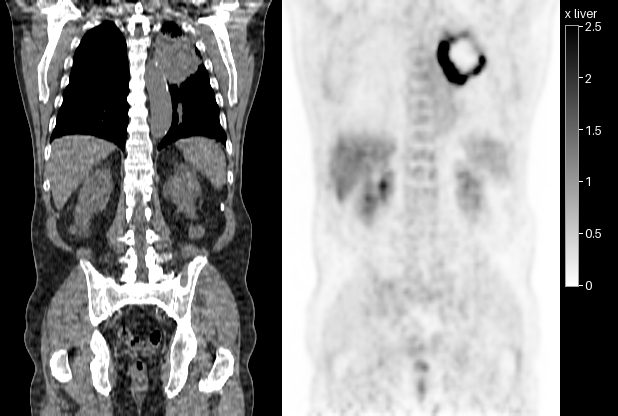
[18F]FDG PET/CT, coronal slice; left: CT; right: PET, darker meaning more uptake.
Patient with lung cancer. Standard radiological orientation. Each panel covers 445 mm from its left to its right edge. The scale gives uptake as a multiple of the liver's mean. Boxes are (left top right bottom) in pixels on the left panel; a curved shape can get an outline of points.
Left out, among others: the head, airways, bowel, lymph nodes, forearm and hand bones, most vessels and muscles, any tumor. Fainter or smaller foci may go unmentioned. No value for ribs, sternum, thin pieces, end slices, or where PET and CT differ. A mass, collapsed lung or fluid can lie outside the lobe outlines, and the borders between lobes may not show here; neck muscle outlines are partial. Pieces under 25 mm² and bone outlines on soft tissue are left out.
The plane lies in the back part of the trunk.
Structures:
Left kidney: (166 163 200 215)
Right kidney: (74 169 110 227); mean uptake 1.2 times the liver's
Liver: (47 134 114 209); mean uptake on this slice 1.1 times the whole liver's mean
Left lower lobe: (158 69 225 149); mean uptake 0.3 times the liver's
Right lower lobe: (51 56 128 149); mean uptake 0.3 times the liver's
Left upper lobe: (161 22 179 30)
Right upper lobe: (73 22 126 62); mean uptake 0.3 times the liver's
Spleen: (175 138 225 187); mean uptake 0.7 times the liver's
Aorta: (150 66 171 140); mean uptake 0.7 times the liver's
Left deep back muscles: (144 0 157 15); mean uptake 0.5 times the liver's
Right deep back muscles: (117 0 132 18); mean uptake 0.5 times the liver's
Right gluteus maximus: (45 322 49 331)
Left gluteus medius: (197 266 237 346); mean uptake 0.3 times the liver's
Right gluteus medius: (48 266 84 349); mean uptake 0.3 times the liver's
Left gluteus minimus: (196 319 207 340)
Left psoas: (158 216 165 230)
Right psoas: (109 194 123 240); mean uptake 0.2 times the liver's
Left ilium, acetabulum and ischium: (165 256 206 396); mean uptake 0.4 times the liver's
Right hip bone: (90 332 110 396); mean uptake 0.4 times the liver's
Right ilium: (80 260 107 324); mean uptake 0.6 times the liver's
Sacrum: (103 278 175 315); mean uptake 0.6 times the liver's
Left clavicle: (194 0 204 2)
Left femur: (199 347 233 393); mean uptake 0.2 times the liver's
Right femur: (50 350 71 381); mean uptake 0.2 times the liver's
Left humerus: (219 0 237 15)
Right humerus: (37 0 61 15); mean uptake 0.3 times the liver's
Left scapula: outline 214,9 221,9 221,12 228,16 225,27 236,72 236,102 233,102 232,105 230,105 228,99 230,78 215,34 211,27 208,27 207,24 201,24 199,21 199,19 204,19 205,16 210,16; mean uptake 0.3 times the liver's
Right scapula: outline 62,0 70,0 76,9 80,9 80,15 79,18 70,18 61,28 61,33 47,66 46,83 48,96 47,102 43,102 40,99 38,66 48,46 48,16 50,13 57,12; mean uptake 0.5 times the liver's
Vertebrae (parts of 17 levels): (135 3 141 12) and (130 16 148 24) and (127 25 134 37) and (142 25 149 33) and (129 41 146 55) and (129 56 145 68) and (131 69 144 83) and (130 84 144 96) and (130 97 146 112) and (129 113 146 127) and (128 128 150 146) and (125 147 151 165) and (124 166 152 184) and (124 185 151 205) and (126 206 132 221) and (145 206 150 218) and (146 228 157 243) and (121 231 133 243) and (120 247 136 274) and (145 247 171 265) and (149 266 172 281) and (120 269 135 281); mean uptake 0.7 times the liver's
Right ribs: (84 22 97 30) and (115 22 126 27) and (71 38 78 49) and (127 38 130 46) and (65 59 71 68) and (61 78 67 87) and (54 97 61 105) and (49 119 55 130) and (45 147 50 159) and (44 181 48 190)
Left ribs: (152 22 160 30) and (183 22 194 33) and (147 38 150 43) and (197 41 204 49) and (205 59 212 71) and (211 78 217 87) and (216 94 222 105) and (220 113 226 127) and (227 141 231 152) and (228 172 232 184) and (222 203 223 209)
On PET there is increased uptake at (99 185 102 187), in or next to the right kidney (peak uptake 2.2 times the liver's mean).
Increased uptake in the chest, left of the midline, next to the left lower lobe covers (154 34 204 87) (peak above 2.5 times the liver's mean, the top of the scale). A focus of increased uptake lies in the chest, left of the midline, at (179 34 184 37); peak uptake 1.4 times the liver's mean.